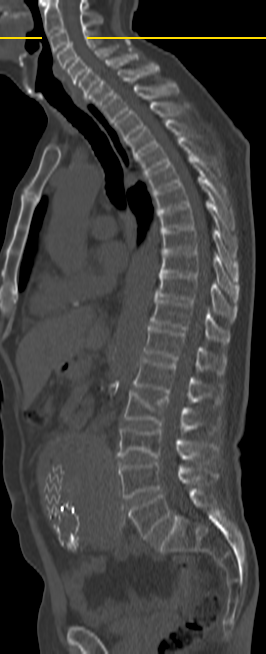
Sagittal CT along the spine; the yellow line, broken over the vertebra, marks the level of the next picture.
The slice is at C3.
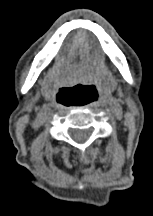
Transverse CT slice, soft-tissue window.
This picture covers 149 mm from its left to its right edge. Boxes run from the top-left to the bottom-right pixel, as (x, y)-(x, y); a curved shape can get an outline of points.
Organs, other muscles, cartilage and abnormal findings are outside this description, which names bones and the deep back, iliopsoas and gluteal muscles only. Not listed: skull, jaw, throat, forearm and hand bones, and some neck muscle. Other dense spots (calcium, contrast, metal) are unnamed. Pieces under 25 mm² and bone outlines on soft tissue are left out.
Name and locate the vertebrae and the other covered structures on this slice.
The C3 vertebra is at (51, 106)-(111, 149).